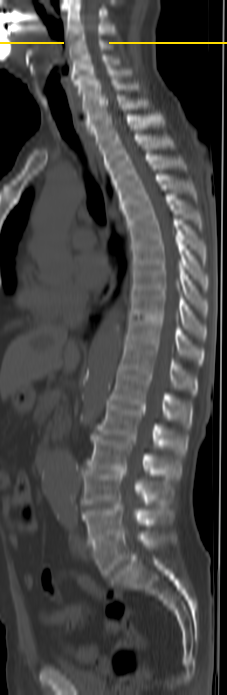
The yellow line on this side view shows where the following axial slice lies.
The line crosses the C3 vertebral body.
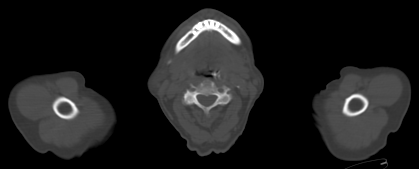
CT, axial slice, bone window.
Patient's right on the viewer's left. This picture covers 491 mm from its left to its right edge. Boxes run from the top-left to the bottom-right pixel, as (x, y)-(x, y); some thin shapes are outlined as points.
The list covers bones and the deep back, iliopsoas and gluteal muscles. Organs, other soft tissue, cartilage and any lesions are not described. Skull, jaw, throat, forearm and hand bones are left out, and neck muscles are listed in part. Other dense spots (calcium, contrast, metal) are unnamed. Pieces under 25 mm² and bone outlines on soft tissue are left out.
Labeled structures:
- C3: (182, 80)-(231, 115)
- Left humerus: (342, 93)-(368, 116)
- Right humerus: (52, 97)-(77, 119)